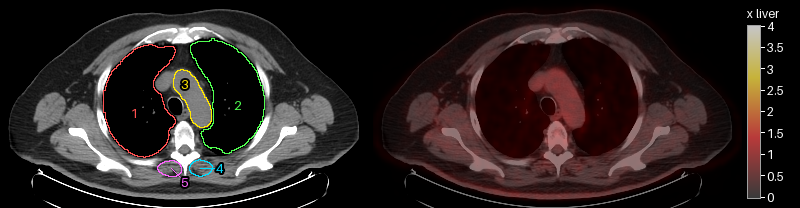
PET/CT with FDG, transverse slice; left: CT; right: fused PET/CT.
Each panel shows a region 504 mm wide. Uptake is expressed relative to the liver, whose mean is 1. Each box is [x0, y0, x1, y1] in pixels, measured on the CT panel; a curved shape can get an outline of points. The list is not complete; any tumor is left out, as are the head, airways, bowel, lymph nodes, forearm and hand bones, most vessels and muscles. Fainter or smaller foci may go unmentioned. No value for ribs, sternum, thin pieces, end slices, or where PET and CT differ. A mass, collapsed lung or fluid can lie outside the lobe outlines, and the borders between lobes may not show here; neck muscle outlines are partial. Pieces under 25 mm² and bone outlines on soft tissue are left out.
The slice passes through the chest.
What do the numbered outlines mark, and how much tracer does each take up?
1: upper lobe of the right lung, about 0.3 x liver
2: upper lobe of the left lung, about 0.3 x liver
3: aorta, about 0.8 x liver
4: left paraspinal muscles, about 0.4 x liver
5: right paraspinal muscles, about 0.5 x liver
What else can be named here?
Lower lobe of the left lung: [211, 148, 225, 154]
Left scapula: outline 285,126 294,126 296,130 284,136 269,153 267,160 271,164 270,167 263,169 257,165 251,165 236,173 247,160 273,146 281,129; about 0.3 x liver
Right scapula: outline 72,127 82,128 93,147 127,168 130,175 121,168 98,168 99,157 81,137 69,132; about 0.4 x liver
Sternum: [172, 27, 195, 43]
Vertebra: [175, 123, 194, 148] and outline 174,152 182,156 196,152 199,156 188,163 185,172 183,166 175,158 171,157 171,154; about 0.7 x liver
Right ribs: [134, 39, 145, 47] and [98, 67, 109, 93] and [98, 111, 107, 137] and [133, 159, 157, 165]
Left ribs: outline 257,64 267,80 268,97 266,96 263,88 256,66 and outline 267,116 267,125 262,135 258,141 249,148 256,133